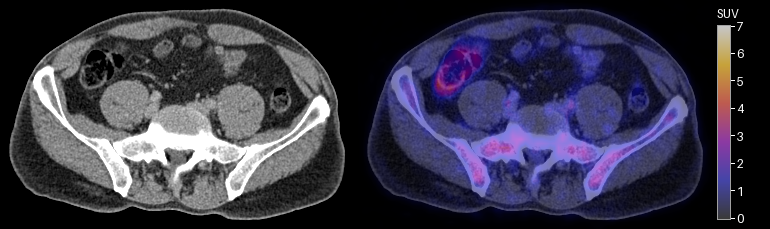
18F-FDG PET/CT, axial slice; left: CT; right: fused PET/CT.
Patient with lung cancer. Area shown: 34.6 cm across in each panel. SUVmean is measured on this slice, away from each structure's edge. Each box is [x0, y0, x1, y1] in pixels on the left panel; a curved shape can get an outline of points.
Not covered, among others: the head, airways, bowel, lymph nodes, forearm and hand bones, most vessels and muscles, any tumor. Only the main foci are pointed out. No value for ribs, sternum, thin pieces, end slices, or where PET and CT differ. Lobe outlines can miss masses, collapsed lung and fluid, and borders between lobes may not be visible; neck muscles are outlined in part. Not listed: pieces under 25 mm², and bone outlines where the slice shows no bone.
Pelvis.
Left iliac artery at [205, 99, 215, 107]. Right iliac artery at [150, 91, 161, 101]. Left iliac vein: [190, 101, 209, 115]. Right iliac vein: [144, 102, 158, 117]. Left deep back muscles [184, 173, 223, 206]: SUVmean 0.6. The right deep back muscles are at [133, 168, 170, 201], SUVmean 0.6. Left gluteus medius [250, 125, 323, 187]: SUVmean 0.6. Right gluteus medius outline 34,102 41,105 71,138 95,154 109,175 106,183 91,180 43,149 33,129 31,105: SUVmean 0.7. Left iliopsoas [216, 85, 303, 143]: SUVmean 0.8. The right psoas is at [102, 82, 147, 126], SUVmean 0.8. Right iliacus [68, 113, 116, 137]: SUVmean 0.8. The left ilium is at outline 319,94 329,107 324,120 260,161 247,178 243,190 230,200 225,181 244,158 245,150 251,145 278,141 290,133, SUVmean 1.9. The right ilium is at outline 45,65 53,68 59,104 67,120 88,138 109,141 126,165 132,181 124,197 114,189 110,171 97,151 76,137 40,100 34,87 34,76, SUVmean 1.9. Sacrum [113, 122, 244, 175]: SUVmean 2.1.